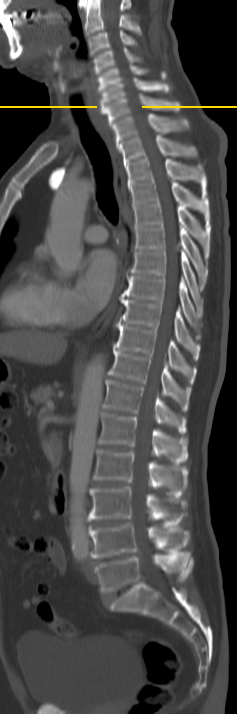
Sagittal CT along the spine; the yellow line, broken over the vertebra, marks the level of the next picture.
The slice is at C7.
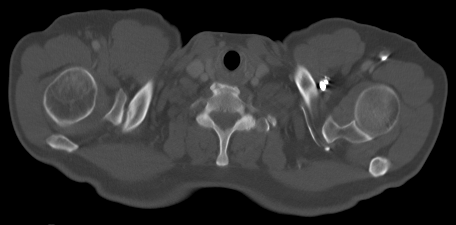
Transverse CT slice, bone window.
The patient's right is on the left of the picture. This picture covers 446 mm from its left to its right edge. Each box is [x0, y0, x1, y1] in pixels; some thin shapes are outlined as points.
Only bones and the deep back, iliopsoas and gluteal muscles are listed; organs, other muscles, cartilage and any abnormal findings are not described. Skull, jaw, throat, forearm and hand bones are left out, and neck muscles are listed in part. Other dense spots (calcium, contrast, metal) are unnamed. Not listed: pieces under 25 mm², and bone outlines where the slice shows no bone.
Part of C6: [214, 83, 226, 86]. C7 vertebra: outline 211,84 236,87 240,92 238,97 244,103 245,115 250,112 248,104 258,110 250,113 253,125 249,129 236,129 229,136 226,165 216,163 221,152 216,130 196,120 207,103 201,100 195,108 190,108 197,99 213,95. Part of T1 at [253, 118, 269, 131]. The left 1st rib is at [268, 115, 276, 125]. Left clavicle at [295, 63, 316, 106]. The right clavicle is at [121, 77, 154, 131]. Left humerus at [353, 85, 399, 137]. Right humerus: [43, 66, 97, 127]. Left scapula at [321, 117, 372, 148] and [368, 156, 390, 177]. Right scapula at [100, 92, 126, 128] and [48, 134, 77, 152]. Left deep back muscles (part): [231, 132, 260, 162]. Right deep back muscles (part) at [187, 127, 215, 157].